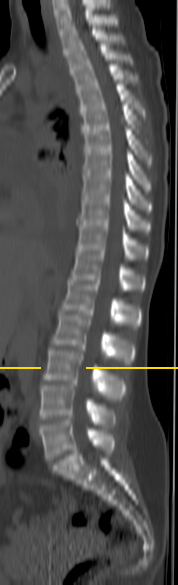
The yellow line on this side view shows where the following axial slice lies.
The line runs through the body of L3.
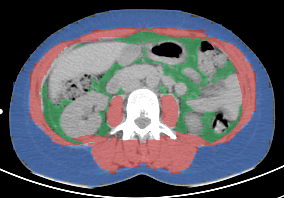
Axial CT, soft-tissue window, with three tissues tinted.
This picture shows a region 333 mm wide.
Cross-sectional areas at the third lumbar vertebra:
Red: skeletal muscle, 111 cm²
Blue: subcutaneous fat, 174 cm²
Green: visceral fat, 58 cm²